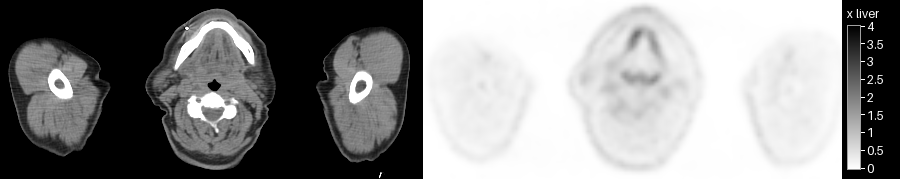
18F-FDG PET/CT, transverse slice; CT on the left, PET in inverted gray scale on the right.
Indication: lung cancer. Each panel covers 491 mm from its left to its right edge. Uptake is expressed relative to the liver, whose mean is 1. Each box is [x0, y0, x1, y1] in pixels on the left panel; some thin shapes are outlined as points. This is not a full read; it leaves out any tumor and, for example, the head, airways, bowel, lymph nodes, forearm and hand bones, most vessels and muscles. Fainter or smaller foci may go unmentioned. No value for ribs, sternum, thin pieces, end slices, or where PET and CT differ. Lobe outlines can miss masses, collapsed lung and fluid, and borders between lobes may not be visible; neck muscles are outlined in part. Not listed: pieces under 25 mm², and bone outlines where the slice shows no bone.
Level of the middle cervical spine.
Left humerus [350, 70, 372, 102]: mean uptake 0.3 times the liver's. Right humerus, [48, 68, 71, 97], mean uptake 0.3 times the liver's. Cervical vertebra, [188, 93, 237, 120] and [212, 124, 217, 131], mean uptake 0.6 times the liver's.
A focus of increased uptake lies at the level of the middle of the neck, over 4 cm in front of the spine, near the midline, at [206, 29, 219, 47]; peak uptake 2.2 times the liver's mean. A focus of increased uptake lies at the level of the middle of the neck, near the midline, in front of the spine, at [201, 73, 234, 83]; peak uptake 1.8 times the liver's mean.